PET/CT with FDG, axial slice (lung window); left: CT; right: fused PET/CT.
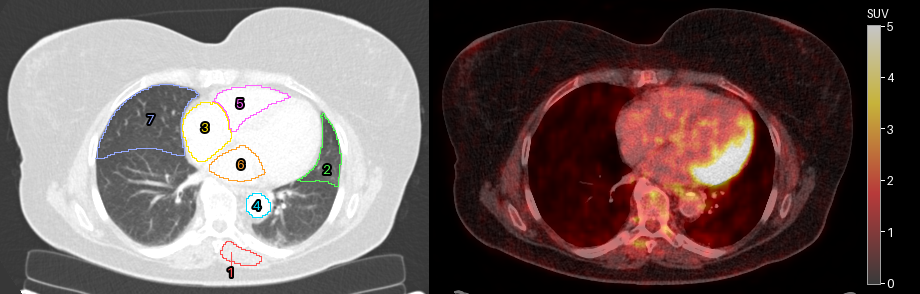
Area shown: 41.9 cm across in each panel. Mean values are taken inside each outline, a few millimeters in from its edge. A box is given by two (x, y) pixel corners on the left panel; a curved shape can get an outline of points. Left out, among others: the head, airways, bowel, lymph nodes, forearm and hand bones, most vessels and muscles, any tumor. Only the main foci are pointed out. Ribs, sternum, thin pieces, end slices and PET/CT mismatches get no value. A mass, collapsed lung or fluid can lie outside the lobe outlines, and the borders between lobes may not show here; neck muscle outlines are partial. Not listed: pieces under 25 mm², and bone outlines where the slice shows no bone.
The slice passes through the chest.
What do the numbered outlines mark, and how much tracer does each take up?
1: left deep back muscles, SUVmean 1.0
2: left upper lobe, SUVmean 0.5
3: right atrium, SUVmean 1.5
4: aorta, SUVmean 1.8
5: right ventricle, SUVmean 1.6
6: left atrium, SUVmean 1.6
7: right middle lobe, SUVmean 0.6
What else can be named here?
Left lower lobe: (252, 181)-(338, 238); SUVmean 0.8
Right lower lobe: (95, 149)-(199, 246); SUVmean 0.7
Myocardium: outline (289, 98) (304, 99) (318, 113) (321, 125) (318, 148) (299, 174) (287, 180) (271, 180) (266, 173) (287, 169) (308, 148) (313, 128) (309, 113) (302, 106) (292, 104) (262, 128) (243, 129) (238, 135) (237, 130) (246, 119); SUVmean 4.4
Left ventricle: (237, 105)-(312, 172); SUVmean 2.4
Right deep back muscles: (177, 239)-(211, 261); SUVmean 1.4
Left scapula: (347, 195)-(357, 216)
Right scapula: (75, 205)-(92, 229)
Sternum: (205, 80)-(211, 85)
Vertebrae (parts of two levels): (192, 185)-(247, 246) and (212, 239)-(222, 251); SUVmean 2.1
Right ribs: (112, 78)-(144, 110) and (89, 135)-(96, 165) and (92, 188)-(107, 220) and outline (200, 218) (202, 223) (189, 238) (188, 243) (181, 248) (161, 257) (152, 257) (141, 251) (171, 246) (193, 229)
Left ribs: (286, 78)-(313, 98) and (337, 125)-(347, 154) and (327, 188)-(342, 222) and outline (244, 232) (268, 247) (291, 252) (281, 257) (266, 254) (252, 248)